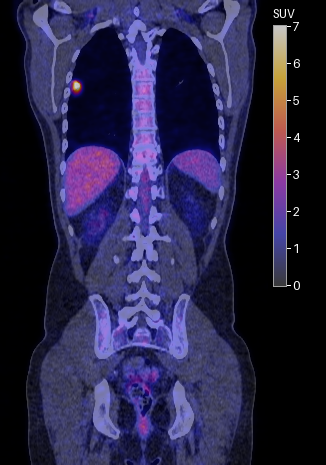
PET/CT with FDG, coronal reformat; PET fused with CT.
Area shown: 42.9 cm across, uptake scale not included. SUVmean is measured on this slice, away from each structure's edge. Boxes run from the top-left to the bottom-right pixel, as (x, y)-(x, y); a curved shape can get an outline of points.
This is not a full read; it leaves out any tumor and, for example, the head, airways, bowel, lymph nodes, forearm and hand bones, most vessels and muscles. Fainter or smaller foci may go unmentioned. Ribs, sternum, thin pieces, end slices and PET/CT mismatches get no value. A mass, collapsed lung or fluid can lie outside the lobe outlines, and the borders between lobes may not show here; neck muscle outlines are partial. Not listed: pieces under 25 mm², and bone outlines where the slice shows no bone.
The plane lies in the back part of the trunk.
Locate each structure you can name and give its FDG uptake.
Right kidney: (97, 214)-(102, 218). The liver is at (64, 146)-(119, 215), SUVmean 2.8. Left lower lobe, (156, 51)-(219, 164), SUVmean 0.5, well below the liver. Right lower lobe (65, 69)-(130, 164): SUVmean 0.5, well below the liver. Left upper lobe (160, 28)-(200, 59): SUVmean 0.4, well below the liver. The right upper lobe is at (71, 28)-(128, 87), SUVmean 0.4, well below the liver. Spleen (172, 150)-(220, 192): SUVmean 2.1, below the liver. Left deep back muscles (151, 249)-(183, 301) and (139, 0)-(158, 25): SUVmean 0.7. Right deep back muscles (109, 264)-(133, 306) and (112, 0)-(133, 27): SUVmean 0.8. Left gluteus maximus (200, 343)-(239, 464): SUVmean 0.6. The right gluteus maximus is at (40, 347)-(80, 464), SUVmean 0.5. The left gluteus medius is at (186, 302)-(213, 370), SUVmean 0.6. Right gluteus medius, (61, 302)-(93, 363), SUVmean 0.6. Right psoas: (120, 217)-(125, 231). Left hip bone, (167, 381)-(193, 438), SUVmean 1.0. Left ilium, (171, 292)-(189, 357), SUVmean 1.4. Right ilium (89, 294)-(110, 357): SUVmean 1.5. Right hip bone, (93, 379)-(119, 438), SUVmean 0.9. Sacrum (110, 315)-(171, 353): SUVmean 1.5. The left clavicle is at (198, 0)-(216, 12), SUVmean 1.0. Right clavicle: (54, 2)-(69, 12). Left scapula, outline (224, 0) (236, 0) (238, 4) (238, 12) (222, 37) (222, 46) (225, 51) (229, 75) (230, 106) (227, 106) (228, 79) (226, 76) (225, 54) (219, 41) (208, 35) (208, 32) (216, 34) (222, 29) (226, 18), SUVmean 0.7. Right scapula outline (45, 4) (47, 7) (46, 20) (55, 38) (64, 39) (69, 36) (67, 40) (60, 42) (55, 49) (52, 90) (55, 111) (53, 110) (51, 98) (51, 69) (54, 45) (33, 18) (38, 7): SUVmean 0.8. The vertebrae (parts of 17 levels) are at (134, 7)-(138, 16) and (113, 17)-(119, 25) and (128, 21)-(146, 31) and (142, 28)-(157, 40) and (127, 32)-(135, 42) and (144, 43)-(152, 65) and (130, 49)-(140, 65) and (132, 66)-(153, 81) and (132, 82)-(153, 96) and (132, 97)-(153, 113) and (132, 114)-(155, 128) and (132, 131)-(155, 147) and (132, 148)-(156, 164) and (132, 167)-(142, 183) and (146, 167)-(156, 181) and (131, 186)-(136, 200) and (151, 186)-(156, 198) and (150, 206)-(160, 220) and (131, 208)-(138, 220) and outline (134, 227) (138, 227) (138, 233) (144, 238) (150, 233) (151, 227) (154, 227) (159, 236) (166, 234) (168, 238) (167, 241) (164, 239) (152, 240) (152, 258) (150, 260) (147, 258) (145, 246) (141, 249) (139, 260) (136, 260) (136, 240) (129, 239) (126, 241) (123, 239) (126, 234) (132, 233) and (131, 249)-(135, 260) and (153, 251)-(157, 260) and (114, 255)-(119, 261) and (170, 259)-(173, 263) and (132, 261)-(156, 282) and (127, 274)-(131, 282) and (157, 274)-(159, 282) and outline (142, 281) (144, 281) (145, 288) (148, 292) (156, 294) (155, 301) (150, 299) (147, 295) (139, 295) (135, 299) (128, 299) (128, 294) (133, 294) (139, 290) and (156, 296)-(159, 305) and outline (141, 298) (148, 309) (156, 309) (158, 311) (157, 318) (156, 316) (150, 316) (143, 308) (134, 310) (128, 318) (126, 314) (123, 314) (123, 307) (136, 306), SUVmean 2.0. Right ribs: (90, 21)-(110, 33) and (118, 34)-(123, 38) and (126, 49)-(130, 57) and (71, 51)-(78, 61) and (129, 62)-(131, 68) and (66, 73)-(70, 83) and (64, 88)-(69, 98) and (61, 103)-(66, 113) and (62, 120)-(66, 132) and (62, 141)-(66, 153) and (60, 163)-(64, 173) and (60, 189)-(63, 201) and (126, 191)-(130, 198) and (68, 225)-(72, 235). Left ribs: (157, 30)-(163, 35) and (192, 37)-(201, 50) and (152, 45)-(158, 51) and (151, 60)-(155, 70) and (208, 64)-(213, 76) and (212, 84)-(218, 95) and (216, 99)-(221, 110) and (218, 116)-(223, 128) and (219, 135)-(223, 149) and (157, 146)-(158, 153) and (220, 157)-(225, 170) and (157, 167)-(161, 173) and (219, 187)-(223, 200) and (158, 187)-(163, 198) and (212, 217)-(215, 228).
There is a focus of increased uptake in the right lung field, in or next to the right lower lobe (peak above SUV 7, the top of the scale), at (73, 81)-(80, 91).